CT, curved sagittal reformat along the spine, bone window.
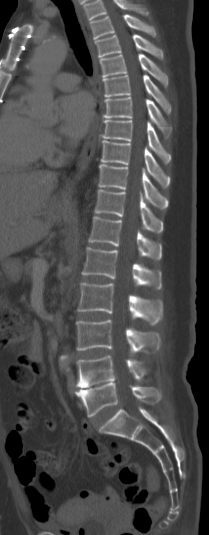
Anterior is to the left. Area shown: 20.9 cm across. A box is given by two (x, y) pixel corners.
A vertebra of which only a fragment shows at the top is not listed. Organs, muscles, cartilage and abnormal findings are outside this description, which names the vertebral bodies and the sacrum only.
Vertebral levels from the top down:
- T2: (85, 0)-(104, 17) (only partly shown)
- T3: (92, 19)-(111, 35)
- T4: (97, 37)-(119, 54)
- T5: (101, 56)-(125, 75)
- T6: (104, 77)-(129, 96)
- T7: (107, 98)-(132, 117)
- T8: (104, 121)-(132, 139)
- T9: (103, 142)-(130, 163)
- T10: (100, 166)-(127, 188)
- T11: (97, 191)-(124, 214)
- T12: (91, 218)-(121, 243)
- L1: (85, 250)-(116, 276)
- L2: (79, 284)-(112, 310)
- L3: (77, 322)-(110, 349)
- L4: (78, 357)-(112, 387)
- L5: (79, 383)-(116, 413)
- Sacrum and coccyx: (100, 407)-(185, 524)